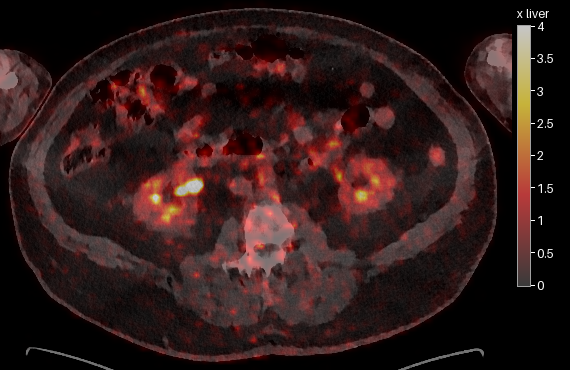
[18F]FDG PET/CT, transverse slice; PET fused with CT.
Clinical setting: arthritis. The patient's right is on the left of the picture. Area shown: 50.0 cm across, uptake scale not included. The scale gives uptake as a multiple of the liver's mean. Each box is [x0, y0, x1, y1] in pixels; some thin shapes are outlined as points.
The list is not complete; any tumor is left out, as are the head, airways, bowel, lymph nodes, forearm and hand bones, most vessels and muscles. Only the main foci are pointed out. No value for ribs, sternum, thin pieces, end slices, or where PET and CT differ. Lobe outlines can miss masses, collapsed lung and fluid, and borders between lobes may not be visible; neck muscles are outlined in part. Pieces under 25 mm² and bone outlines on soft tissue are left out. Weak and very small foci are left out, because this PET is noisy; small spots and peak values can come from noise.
The slice passes through the abdomen.
[{"structure": "left kidney", "location": "[339, 156, 395, 213]", "uptake": "mean uptake 1.3 times the liver's"}, {"structure": "right kidney", "location": "[132, 167, 198, 232]", "uptake": "mean uptake 1.4 times the liver's"}, {"structure": "aorta", "location": "[259, 167, 275, 197]", "uptake": "mean uptake 0.9 times the liver's"}, {"structure": "inferior vena cava", "location": "[230, 176, 251, 195]", "uptake": "mean uptake 0.6 times the liver's"}, {"structure": "left deep back muscles", "location": "[275, 263, 351, 321]", "uptake": "mean uptake 0.3 times the liver's"}, {"structure": "right deep back muscles", "location": "[183, 272, 262, 324]", "uptake": "mean uptake 0.3 times the liver's"}, {"structure": "left psoas", "location": "[294, 209, 323, 251]", "uptake": "mean uptake 0.3 times the liver's"}, {"structure": "right psoas", "location": "[217, 220, 237, 258]", "uptake": "mean uptake 0.2 times the liver's"}, {"structure": "vertebra", "location": "[222, 205, 291, 278]", "uptake": "mean uptake 0.6 times the liver's"}]
On PET there is increased uptake at [336, 172, 341, 180], [355, 190, 367, 201] and [372, 177, 378, 185], in or next to the left kidney (brightest of these: peak uptake 3.7 times the liver's mean). On PET there is increased uptake at [149, 191, 160, 204], [162, 205, 179, 221] and [174, 178, 203, 196], in or next to the right kidney (highest among them: peak over 4 x liver, where the scale ends).